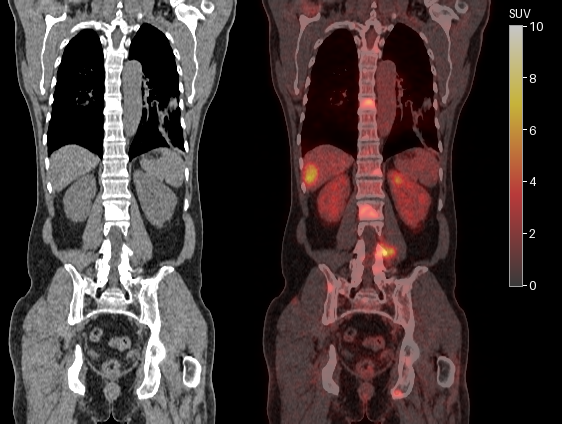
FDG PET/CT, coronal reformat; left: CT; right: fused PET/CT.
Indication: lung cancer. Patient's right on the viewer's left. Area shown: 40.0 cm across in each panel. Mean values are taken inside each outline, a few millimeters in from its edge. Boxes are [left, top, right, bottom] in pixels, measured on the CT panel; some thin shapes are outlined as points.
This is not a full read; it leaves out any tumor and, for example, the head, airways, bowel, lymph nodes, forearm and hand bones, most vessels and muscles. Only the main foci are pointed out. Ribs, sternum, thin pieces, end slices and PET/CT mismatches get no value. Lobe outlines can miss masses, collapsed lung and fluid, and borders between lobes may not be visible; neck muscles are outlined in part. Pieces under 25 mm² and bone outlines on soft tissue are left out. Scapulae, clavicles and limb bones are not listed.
The plane lies in the back part of the trunk.
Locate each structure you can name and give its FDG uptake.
| Structure | Location | Uptake |
|---|---|---|
| left kidney | [133, 169, 176, 226] | SUVmean about 2.7 |
| right kidney | [62, 174, 94, 220] | SUVmean about 2.7 |
| liver | [50, 144, 98, 190] | SUVmean about 2.1 |
| left lower lobe | [128, 69, 183, 158] | SUVmean about 0.7 |
| right lower lobe | [48, 51, 103, 157] | SUVmean about 0.6 |
| left upper lobe | [130, 24, 178, 97] | SUVmean about 0.5 |
| right upper lobe | [60, 30, 100, 67] | SUVmean about 0.5 |
| spleen | [139, 146, 183, 187] | SUVmean about 1.8 |
| aorta | [122, 60, 141, 136] | SUVmean about 1.6 |
| left deep back muscles | [123, 0, 138, 22] | SUVmean about 0.8 |
| right deep back muscles | [99, 0, 114, 22] | SUVmean about 0.8 |
| left gluteus maximus | [180, 400, 190, 421] | - |
| right gluteus maximus | [22, 298, 56, 423] | SUVmean about 0.5 |
| left gluteus medius | [160, 274, 204, 355] | SUVmean about 0.6 |
| right gluteus medius | [48, 266, 70, 331] | SUVmean about 0.5 |
| left gluteus minimus | [167, 340, 173, 342] | - |
| left psoas | [130, 197, 150, 258] | SUVmean about 0.7 |
| right psoas | [83, 191, 101, 245] | SUVmean about 0.7 |
| left hip bone | outline 162,266 172,266 173,268 158,283 155,291 159,317 157,339 163,345 165,355 158,364 160,376 155,393 151,397 139,399 136,388 144,380 145,356 150,336 152,335 150,326 142,322 144,314 142,299 144,280 154,278 | SUVmean about 1.3 |
| right hip bone | [64, 265, 82, 324] and [68, 345, 84, 395] | SUVmean about 1.2 |
| sacrum | [80, 278, 143, 322] | SUVmean about 1.3 |
| vertebrae (parts of 18 levels) | [117, 4, 121, 7] and [116, 9, 121, 16] and [138, 15, 140, 18] and [111, 17, 125, 25] and [98, 21, 114, 33] and [120, 26, 132, 33] and [106, 34, 124, 52] and [105, 53, 122, 68] and [105, 69, 121, 82] and [104, 83, 119, 95] and [104, 98, 121, 110] and [104, 113, 121, 125] and [104, 126, 124, 140] and [103, 143, 127, 157] and [101, 159, 127, 175] and [101, 180, 129, 198] and [103, 201, 128, 219] and [116, 221, 128, 234] and [103, 223, 112, 234] and [99, 240, 109, 267] and [122, 244, 132, 258] and [95, 259, 108, 277] and [118, 259, 131, 277] | SUVmean about 1.9 outside the foci |
| right ribs | [71, 21, 97, 31] and [100, 36, 105, 46] and [60, 39, 67, 48] and [103, 49, 105, 55] and [54, 58, 60, 67] and [51, 77, 55, 87] and [50, 96, 52, 104] and [46, 113, 49, 121] and [43, 135, 45, 143] and [46, 158, 47, 168] and [48, 182, 50, 190] | - |
| left ribs | [133, 24, 138, 31] and [166, 34, 173, 42] and [125, 38, 129, 46] and [174, 49, 178, 59] and [125, 51, 126, 55] and [177, 66, 181, 74] and [178, 83, 182, 93] and [179, 99, 182, 110] and [180, 118, 184, 128] and [184, 141, 187, 151] and [185, 169, 188, 179] and [185, 201, 187, 209] | - |
Increased uptake in or close to the left kidney lies at [140, 174, 147, 185]; peak SUV 5.3 in this picture.
Focal uptake at the edge of the spine, at [122, 244, 140, 256]: peak SUV 6.7 in this picture. There is a focus of increased uptake in the spine (peak SUV 5.2 in this picture), at [110, 99, 118, 104]. Focal uptake in the spine, at [106, 208, 111, 213]: peak SUV 4.3 in this picture. There is a focus of increased uptake in the spine (peak SUV 4.3 in this picture), at [116, 212, 119, 215]. At the edge of a vertebra, degenerative change or muscle can take up FDG; infection, inflammation or a tumor can look the same.
Further areas of uptake in the abdomen or pelvis: [50, 165, 63, 183]; peak SUV 6.9 in this picture.